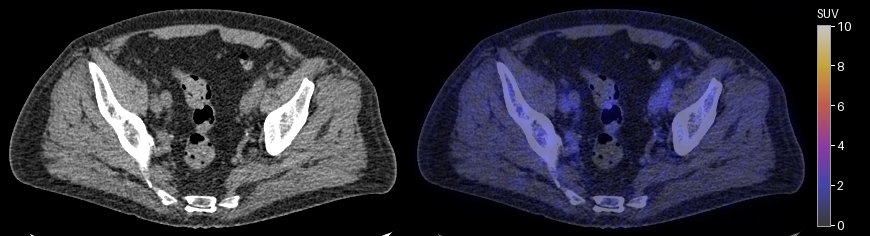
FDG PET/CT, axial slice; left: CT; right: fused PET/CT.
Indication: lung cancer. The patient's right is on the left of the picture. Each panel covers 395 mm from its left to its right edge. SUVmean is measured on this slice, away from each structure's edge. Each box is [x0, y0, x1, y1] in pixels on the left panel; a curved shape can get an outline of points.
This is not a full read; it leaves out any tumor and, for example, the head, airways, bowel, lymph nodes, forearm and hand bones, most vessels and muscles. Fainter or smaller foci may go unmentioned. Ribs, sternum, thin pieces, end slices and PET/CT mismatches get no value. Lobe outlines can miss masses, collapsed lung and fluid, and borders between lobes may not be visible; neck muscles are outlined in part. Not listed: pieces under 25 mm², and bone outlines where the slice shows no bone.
The slice passes through the pelvis.
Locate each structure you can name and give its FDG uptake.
Outlined structures:
- Left external iliac artery: [252, 77, 265, 96]
- Right external iliac artery: [151, 94, 161, 111]
- Left external iliac vein: [240, 89, 257, 111]
- Right iliac vein: [160, 91, 171, 107]
- Left gluteus maximus: outline 360,149 361,168 348,181 291,194 257,210 243,210 243,200 272,178 321,165; mean SUV 0.7
- Right gluteus maximus: outline 48,142 84,155 114,174 144,186 156,197 156,207 145,207 128,197 54,173 46,162 45,145; mean SUV 0.7
- Left gluteus medius: outline 343,81 356,89 353,130 361,148 331,159 285,165 288,158 316,142 328,130 335,113 332,85; mean SUV 0.8
- Right gluteus medius: outline 65,75 73,77 77,108 82,119 109,149 122,155 124,161 118,164 91,151 65,147 52,139 49,120 55,88; mean SUV 0.9
- Left gluteus minimus: outline 325,80 331,83 327,116 307,144 295,147 314,110 317,89; mean SUV 0.9
- Right gluteus minimus: outline 78,66 84,68 90,78 94,102 113,128 114,141 92,124 83,108 75,76; mean SUV 0.9
- Left iliopsoas muscle: outline 306,60 312,60 318,66 314,73 302,79 293,94 279,107 265,110 260,105 263,91 276,86; mean SUV 0.9
- Right iliopsoas muscle: [94, 55, 147, 111]; mean SUV 1.0
- Left iliac bone: [265, 78, 313, 154]; mean SUV 1.4
- Right iliac bone: outline 89,63 94,63 102,71 117,102 141,118 150,140 144,170 123,147 117,132 101,113; mean SUV 1.6
- Sacrum: [185, 195, 216, 211] and [157, 189, 176, 204] and [218, 197, 237, 207]; mean SUV 1.1